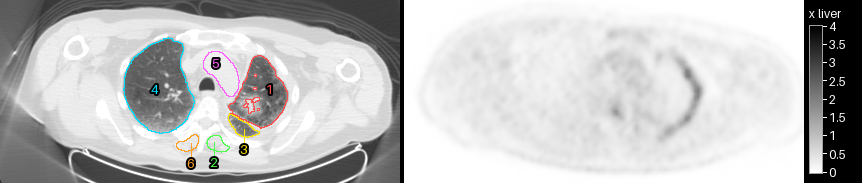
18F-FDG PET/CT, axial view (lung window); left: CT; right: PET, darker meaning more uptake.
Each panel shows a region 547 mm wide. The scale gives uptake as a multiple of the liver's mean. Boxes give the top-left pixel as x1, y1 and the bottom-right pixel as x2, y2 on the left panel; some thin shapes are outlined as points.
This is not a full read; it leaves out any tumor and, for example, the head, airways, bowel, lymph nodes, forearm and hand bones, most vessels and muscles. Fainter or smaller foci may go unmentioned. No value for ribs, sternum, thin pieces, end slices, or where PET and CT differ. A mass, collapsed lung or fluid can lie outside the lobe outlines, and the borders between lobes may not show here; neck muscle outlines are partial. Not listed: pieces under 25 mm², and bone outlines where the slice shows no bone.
Chest.
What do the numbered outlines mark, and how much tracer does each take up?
1: left upper lobe, mean uptake 0.3 times the liver's
2: left deep back muscles, mean uptake 0.3 times the liver's
3: left lower lobe
4: right upper lobe, mean uptake 0.3 times the liver's
5: aorta, mean uptake 0.7 times the liver's
6: right deep back muscles, mean uptake 0.5 times the liver's
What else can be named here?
Left humerus: x1=336 y1=58 x2=359 y2=81; mean uptake 0.3 times the liver's
Right humerus: x1=64 y1=35 x2=88 y2=59; mean uptake 0.4 times the liver's
Left scapula: outline 309,111 313,114 310,125 285,146 279,156 279,161 274,162 272,148 285,144 301,125
Right scapula: outline 100,100 105,102 108,112 119,131 132,141 130,144 125,142 117,131 98,115 97,104
Sternum: x1=193 y1=30 x2=238 y2=47
Vertebrae (parts of two levels): x1=194 y1=98 x2=217 y2=120 and x1=179 y1=123 x2=199 y2=140 and x1=210 y1=125 x2=217 y2=129 and outline 194,127 202,131 209,129 211,130 218,127 219,129 210,133 205,138 201,149 198,151 201,136 199,132 194,129 and x1=221 y1=137 x2=228 y2=144; mean uptake 1.0 times the liver's
Right ribs: x1=154 y1=35 x2=166 y2=41 and x1=120 y1=59 x2=128 y2=74 and x1=118 y1=93 x2=125 y2=109 and x1=172 y1=117 x2=193 y2=136 and x1=134 y1=126 x2=155 y2=138
Left ribs: x1=258 y1=48 x2=263 y2=54 and x1=275 y1=58 x2=286 y2=73 and x1=292 y1=87 x2=298 y2=103 and x1=277 y1=118 x2=289 y2=131 and outline 221,125 236,137 257,142 259,145 247,146 233,143 222,129
There is a focus of increased uptake in the chest, left of the midline, next to the left upper lobe and a left rib (peak uptake 2.0 times the liver's mean), at x1=280 y1=71 x2=296 y2=108. Focal uptake in the chest, left of the midline, next to a left rib and the left upper lobe, at x1=279 y1=114 x2=286 y2=122: peak uptake 1.7 times the liver's mean.